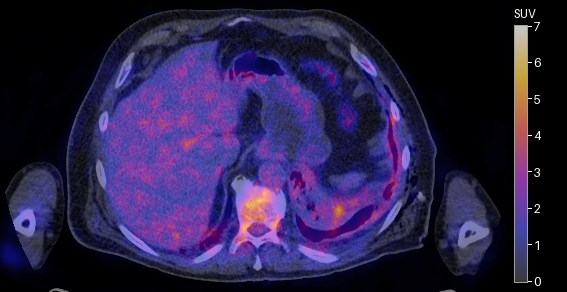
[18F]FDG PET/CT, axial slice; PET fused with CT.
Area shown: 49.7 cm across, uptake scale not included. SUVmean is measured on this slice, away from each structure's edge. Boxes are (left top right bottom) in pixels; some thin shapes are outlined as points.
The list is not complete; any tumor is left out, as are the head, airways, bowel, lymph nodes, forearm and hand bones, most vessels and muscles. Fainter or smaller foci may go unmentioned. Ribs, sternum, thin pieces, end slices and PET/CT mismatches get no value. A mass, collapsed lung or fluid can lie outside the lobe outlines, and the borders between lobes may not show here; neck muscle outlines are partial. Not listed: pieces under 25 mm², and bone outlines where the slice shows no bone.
Level of the lung bases and upper abdomen.
The liver is at (103 40 239 247), SUVmean 2.0. The left lower lobe is at outline 370,206 369,216 356,227 319,240 312,240 301,233 297,223 298,217 312,230 334,232 357,212 and (384 188 390 198) and (292 173 300 180). The right lower lobe is at outline 229,200 231,203 230,215 225,220 219,238 211,244 200,248 200,243 210,237 223,221 224,211. Left upper lobe (389 136 396 158): overlapped by the focus. The spleen is at (332 172 364 187). The stomach is at (223 49 330 162), SUVmean 1.4. Aorta (258 162 287 187): SUVmean 2.2. Inferior vena cava: (215 152 231 165). Left deep back muscles (263 246 308 270): SUVmean 1.2. The right deep back muscles are at (209 246 251 270), SUVmean 1.3. Left humerus, (458 221 488 248), SUVmean 0.8. Right humerus, (14 209 34 236), SUVmean 1.4. Vertebrae (parts of two levels) (229 177 288 252) and (254 256 260 268): SUVmean 3.8. The right ribs are at (115 57 132 87) and (100 112 106 131) and (97 160 105 187) and (120 226 157 255) and (195 245 222 261). Left ribs at (352 46 376 75) and (391 103 399 119) and (403 146 408 168) and (378 202 400 233) and (298 246 334 261).
A focus of increased uptake lies in the lower chest or upper abdomen, left of the midline, at (335 205 342 216); peak SUV 5.4 in this picture. There is a focus of increased uptake at the edge of the left lower lobe (peak SUV 3.5 in this picture), at (386 181 394 199). A focus of increased uptake lies at the edge of the left lower lobe, at (328 219 341 236); peak SUV 3.4 in this picture. There is a focus of increased uptake at the edge of the left upper lobe (peak SUV 3.2 in this picture), at (388 131 396 148). There is a focus of increased uptake in the lower chest or upper abdomen, left of the midline, next to a left rib (peak SUV 3.2 in this picture), at (391 153 402 176). Focal uptake in the chest, left of the midline, next to the left lower lobe, at (370 207 380 220): peak SUV 3.2 in this picture.